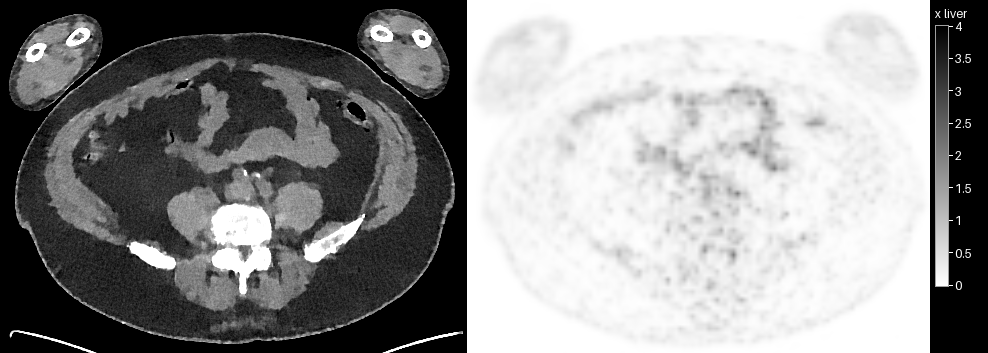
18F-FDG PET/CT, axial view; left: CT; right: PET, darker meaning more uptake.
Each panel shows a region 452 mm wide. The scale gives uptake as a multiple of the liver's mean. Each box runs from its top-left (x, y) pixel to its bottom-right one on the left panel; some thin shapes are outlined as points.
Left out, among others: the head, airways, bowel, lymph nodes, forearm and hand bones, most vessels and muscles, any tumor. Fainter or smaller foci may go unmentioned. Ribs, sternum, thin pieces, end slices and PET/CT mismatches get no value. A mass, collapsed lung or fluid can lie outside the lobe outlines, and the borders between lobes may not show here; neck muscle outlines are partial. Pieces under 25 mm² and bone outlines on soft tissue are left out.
Level of the iliac crests.
Outlined structures:
Left common iliac artery: (250, 173) to (272, 198); mean uptake 0.9 times the liver's
Left deep back muscles: (252, 257) to (307, 307); mean uptake 0.3 times the liver's
Right deep back muscles: (178, 259) to (237, 307); mean uptake 0.3 times the liver's
Left psoas: (273, 183) to (320, 230); mean uptake 0.2 times the liver's
Right psoas: (170, 188) to (215, 239); mean uptake 0.3 times the liver's
Left ilium: outline (362, 214) (363, 219) (354, 235) (334, 252) (317, 261) (305, 259) (305, 247); mean uptake 0.5 times the liver's
Right ilium: (128, 242) to (174, 269)
Vertebrae (parts of two levels): (212, 203) to (271, 244) and (261, 248) to (271, 264) and (212, 250) to (237, 267) and outline (253, 251) (263, 257) (267, 267) (255, 267) (244, 277) (246, 292) (242, 293) (238, 271) (222, 269) (221, 265) (225, 256) (232, 253) (237, 254) (240, 263) (244, 264); mean uptake 0.5 times the liver's